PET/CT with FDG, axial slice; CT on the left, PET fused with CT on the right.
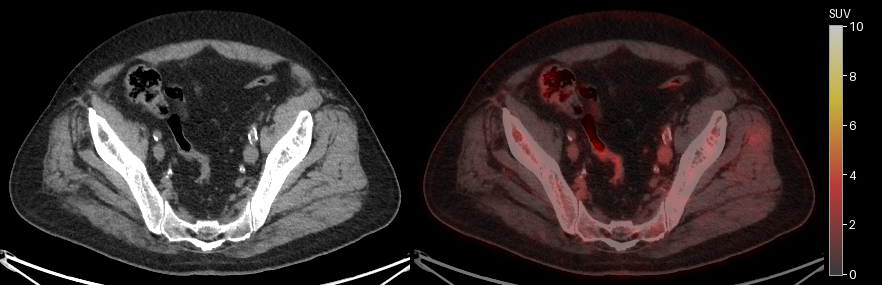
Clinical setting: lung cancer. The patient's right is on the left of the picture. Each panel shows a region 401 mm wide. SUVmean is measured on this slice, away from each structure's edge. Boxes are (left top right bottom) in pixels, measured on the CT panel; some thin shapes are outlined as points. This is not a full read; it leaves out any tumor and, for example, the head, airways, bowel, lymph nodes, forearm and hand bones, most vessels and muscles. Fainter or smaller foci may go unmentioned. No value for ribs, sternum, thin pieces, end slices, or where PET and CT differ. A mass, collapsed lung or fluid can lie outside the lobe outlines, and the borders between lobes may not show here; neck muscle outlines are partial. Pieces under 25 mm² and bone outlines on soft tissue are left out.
The slice passes through the pelvis.
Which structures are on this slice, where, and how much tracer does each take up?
Left iliac artery at (248 129 257 142). Right iliac artery: (153 131 160 140). The left iliac vein is at (243 143 257 163). The right iliac vein is at (153 143 164 159). Left gluteus maximus, (252 197 358 250), SUVmean 0.8. Right gluteus maximus outline 65,197 84,198 106,208 157,238 164,249 139,247 106,233 66,210 61,204: SUVmean 0.7. The left gluteus medius is at (281 120 361 207), SUVmean 1.1. The right gluteus medius is at outline 59,122 67,128 75,161 111,191 131,202 133,209 126,210 86,191 61,191 48,184 45,171 51,133, SUVmean 0.7. Left gluteus minimus, outline 324,114 334,116 337,122 323,155 299,176 289,179 291,170 311,150 317,121, SUVmean 0.9. The right gluteus minimus is at outline 74,115 83,119 91,146 122,177 125,190 111,184 80,156 71,130, SUVmean 0.8. Left iliopsoas outline 307,90 316,93 316,104 302,109 281,137 271,147 265,148 260,135 272,121 277,108 291,96: SUVmean 0.7. Right iliopsoas, (93 100 147 156), SUVmean 0.7. Left ilium, outline 303,111 307,111 312,119 309,147 285,177 263,223 254,229 251,204 267,158, SUVmean 1.3. The right ilium is at outline 88,108 105,121 144,167 162,201 162,215 156,232 148,228 127,181 98,153 91,134, SUVmean 1.4. Sacrum, (161 202 252 250), SUVmean 1.2.